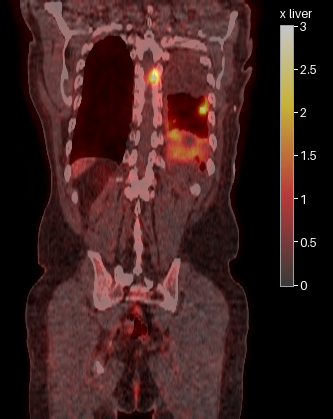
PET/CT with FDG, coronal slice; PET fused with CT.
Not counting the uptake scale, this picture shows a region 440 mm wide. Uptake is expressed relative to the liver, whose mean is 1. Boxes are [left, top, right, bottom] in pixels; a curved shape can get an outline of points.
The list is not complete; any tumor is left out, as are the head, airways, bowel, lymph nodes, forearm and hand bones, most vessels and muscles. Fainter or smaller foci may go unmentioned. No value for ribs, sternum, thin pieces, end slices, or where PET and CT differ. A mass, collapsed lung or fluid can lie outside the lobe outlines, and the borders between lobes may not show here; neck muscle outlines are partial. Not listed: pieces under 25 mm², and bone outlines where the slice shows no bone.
The plane lies in the back part of the trunk.
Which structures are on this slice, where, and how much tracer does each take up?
Outlined structures:
Liver: [73, 159, 93, 174]
Right lower lobe: [71, 50, 132, 162]; mean uptake 0.3 times the liver's
Right upper lobe: [86, 38, 124, 68]; mean uptake 0.4 times the liver's
Left deep back muscles: [142, 184, 183, 274] and [152, 6, 172, 40]; mean uptake 0.3 times the liver's
Right deep back muscles: [97, 194, 133, 268] and [126, 9, 145, 37]; mean uptake 0.4 times the liver's
Left gluteus maximus: [151, 275, 226, 418]; mean uptake 0.2 times the liver's
Right gluteus maximus: [48, 278, 117, 418]; mean uptake 0.3 times the liver's
Left gluteus medius: [181, 263, 191, 277]
Right gluteus medius: [78, 256, 93, 293]; mean uptake 0.3 times the liver's
Left ilium: [164, 260, 180, 312]; mean uptake 0.5 times the liver's
Right ilium: [88, 250, 110, 309]; mean uptake 0.5 times the liver's
Right ischium: [97, 363, 103, 374]
Sacrum: [126, 278, 166, 309] and [106, 272, 131, 305]; mean uptake 0.5 times the liver's
Left scapula: outline 231,13 236,13 236,18 229,37 226,38 222,47 225,53 224,65 218,87 216,87 217,78 222,71 221,47 218,40 200,37 198,31 203,31 204,34 216,34 217,38 225,38
Right scapula: outline 46,3 60,3 61,18 70,31 86,31 87,28 93,28 90,33 76,33 75,37 71,37 65,47 63,58 67,77 63,81 63,93 66,97 71,97 69,105 64,102 61,93 62,53 65,38 53,13 48,12 48,9 45,8; mean uptake 0.3 times the liver's
Vertebrae (parts of 17 levels): [148, 6, 152, 12] and [148, 19, 150, 24] and [144, 31, 153, 40] and [129, 34, 170, 52] and [137, 50, 142, 58] and [152, 50, 160, 62] and [138, 69, 143, 83] and [151, 69, 156, 80] and [138, 84, 144, 99] and [152, 84, 157, 99] and [137, 100, 143, 112] and [153, 100, 157, 112] and [138, 116, 141, 124] and [153, 119, 156, 127] and [135, 131, 139, 143] and [151, 131, 156, 146] and [129, 150, 136, 165] and [146, 150, 154, 177] and [127, 169, 156, 199] and [124, 188, 129, 196] and [151, 191, 153, 196] and [135, 200, 139, 215] and [135, 219, 140, 234] and [135, 235, 140, 243] and [135, 247, 141, 262] and [134, 263, 140, 274]
Right ribs: [93, 25, 121, 37] and [124, 38, 130, 43] and [82, 44, 92, 55] and [131, 50, 136, 58] and [77, 59, 83, 71] and [135, 63, 139, 74] and [75, 78, 82, 90] and [135, 78, 138, 93] and [74, 97, 80, 108] and [133, 97, 138, 108] and [132, 113, 136, 124] and [69, 119, 74, 133] and [130, 131, 134, 140] and [66, 141, 70, 155] and [123, 153, 129, 165] and [65, 166, 69, 180] and [116, 175, 122, 183] and [72, 191, 76, 202]
Left ribs: [171, 38, 205, 49] and [162, 50, 168, 58] and [201, 56, 210, 68] and [156, 66, 162, 74] and [208, 75, 213, 87] and [157, 78, 161, 90] and [208, 94, 214, 105] and [157, 94, 161, 108] and [208, 113, 214, 124] and [156, 113, 161, 124] and [158, 131, 162, 143] and [210, 134, 215, 149] and [156, 156, 164, 168] and [207, 159, 213, 174] and [192, 184, 199, 196]
There is a focus of increased uptake at the edge of the spine (peak uptake 2.8 times the liver's mean), at [147, 69, 159, 83]. Focal uptake in the chest, left of the midline, next to a left rib, at [198, 97, 207, 115]: peak uptake 2.6 times the liver's mean. Focal uptake in the chest, left of the midline, at [168, 128, 180, 140]: peak uptake 1.8 times the liver's mean. Focal uptake in the chest, left of the midline, at [197, 138, 199, 143]: peak uptake 1.4 times the liver's mean. At the edge of a vertebra, degenerative change or muscle can take up FDG; infection, inflammation or a tumor can look the same.